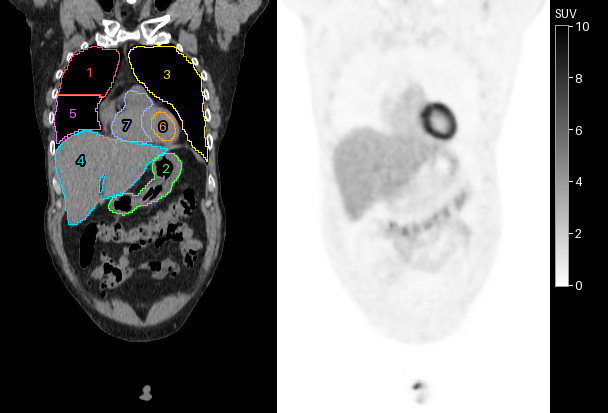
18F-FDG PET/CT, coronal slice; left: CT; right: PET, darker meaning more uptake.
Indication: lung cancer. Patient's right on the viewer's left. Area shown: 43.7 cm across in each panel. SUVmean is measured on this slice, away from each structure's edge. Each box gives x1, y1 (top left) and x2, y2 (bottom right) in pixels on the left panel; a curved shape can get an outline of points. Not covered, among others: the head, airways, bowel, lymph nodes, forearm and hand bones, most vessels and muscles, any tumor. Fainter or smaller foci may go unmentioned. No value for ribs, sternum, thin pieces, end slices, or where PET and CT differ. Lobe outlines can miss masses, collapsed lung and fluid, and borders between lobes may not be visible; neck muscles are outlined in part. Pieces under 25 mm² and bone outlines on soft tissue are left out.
The plane lies in the front part of the trunk.
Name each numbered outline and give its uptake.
1: upper lobe of the right lung, mean SUV 0.4, well below the liver
2: stomach with its contents, mean SUV 1.3, below the liver
3: upper lobe of the left lung, mean SUV 0.3, well below the liver
4: liver, mean SUV 2.8
5: middle lobe of the right lung, mean SUV 0.4, well below the liver
6: left ventricle, mean SUV 4.3, above the liver
7: right ventricle, mean SUV 2.0, below the liver
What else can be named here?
Heart muscle: outline 152,105 166,107 176,116 179,123 179,136 174,143 169,143 168,145 159,143 152,140 146,133 142,126 142,116; mean SUV 6.3, well above the liver
Right atrium: x1=97 y1=97 x2=114 y2=126; mean SUV 0.9, well below the liver
Pulmonary artery: x1=131 y1=84 x2=144 y2=92
Left clavicle: x1=140 y1=16 x2=169 y2=39; mean SUV 0.7
Right clavicle: x1=103 y1=19 x2=119 y2=36; mean SUV 0.7
Sternum: x1=111 y1=30 x2=139 y2=45
Right ribs: x1=81 y1=42 x2=86 y2=48 and x1=67 y1=53 x2=71 y2=61 and x1=56 y1=70 x2=61 y2=78 and x1=51 y1=90 x2=56 y2=97 and x1=49 y1=112 x2=52 y2=124 and x1=50 y1=141 x2=54 y2=154
Left ribs: x1=158 y1=33 x2=169 y2=45 and x1=177 y1=46 x2=182 y2=52 and x1=192 y1=60 x2=197 y2=66 and x1=201 y1=72 x2=206 y2=80 and x1=203 y1=90 x2=208 y2=99 and x1=205 y1=109 x2=209 y2=120 and x1=206 y1=135 x2=211 y2=148 and x1=208 y1=176 x2=213 y2=185